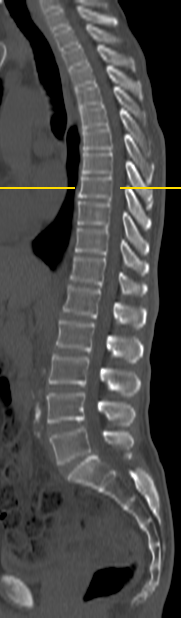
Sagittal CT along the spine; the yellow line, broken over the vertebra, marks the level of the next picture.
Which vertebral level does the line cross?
The line crosses the T9 vertebral body.
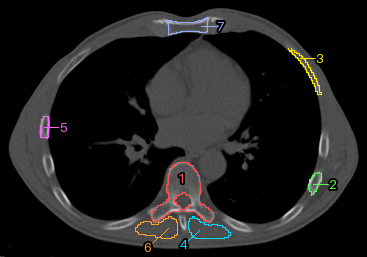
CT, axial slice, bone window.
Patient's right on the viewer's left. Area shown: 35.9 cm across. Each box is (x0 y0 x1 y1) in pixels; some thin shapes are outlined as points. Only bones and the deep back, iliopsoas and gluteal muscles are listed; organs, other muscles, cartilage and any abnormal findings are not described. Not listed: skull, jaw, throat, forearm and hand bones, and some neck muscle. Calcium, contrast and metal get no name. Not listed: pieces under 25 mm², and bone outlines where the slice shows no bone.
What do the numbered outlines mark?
1: T9 vertebra
2: left 7th rib
3: left 5th rib
4: left deep back muscles
5: right 6th rib
6: right deep back muscles
7: sternum
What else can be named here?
Part of T8: (178 215 185 229)
Left 6th rib: (318 133 328 158)
Left 8th rib: (271 204 302 228)
Left 9th rib: (223 215 251 231)
Right 5th rib: (57 50 87 83)
Right 7th rib: (43 155 54 177)
Right 8th rib: (54 187 79 217)
Right 9th rib: (104 216 139 229)